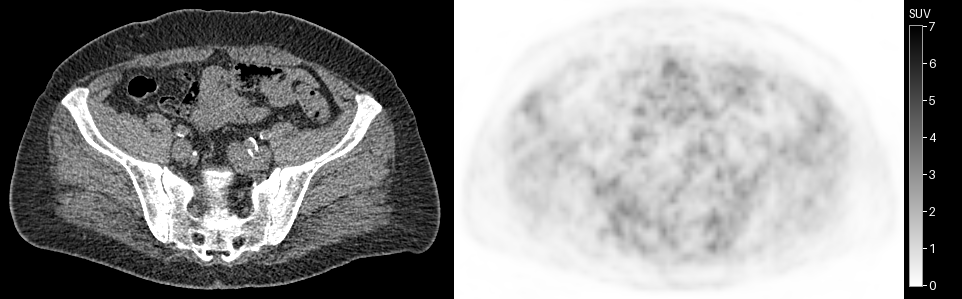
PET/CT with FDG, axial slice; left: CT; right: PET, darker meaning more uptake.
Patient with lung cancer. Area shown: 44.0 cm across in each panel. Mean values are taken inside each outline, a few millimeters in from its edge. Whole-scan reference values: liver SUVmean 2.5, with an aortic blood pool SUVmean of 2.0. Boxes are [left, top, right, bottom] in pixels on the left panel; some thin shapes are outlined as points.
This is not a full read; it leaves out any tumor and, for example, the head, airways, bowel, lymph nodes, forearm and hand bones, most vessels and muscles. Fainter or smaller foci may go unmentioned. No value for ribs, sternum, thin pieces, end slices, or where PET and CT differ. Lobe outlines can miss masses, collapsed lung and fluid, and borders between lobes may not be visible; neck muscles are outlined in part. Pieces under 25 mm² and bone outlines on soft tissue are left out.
The slice passes through the pelvis.
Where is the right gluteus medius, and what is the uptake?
At [51, 135, 137, 205]; SUVmean 1.2.
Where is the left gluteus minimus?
Outline 360,144 364,144 361,151 348,162 330,171 322,171 326,164 350,152.
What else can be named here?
Right iliac vein: [172, 139, 190, 160]; SUVmean 1.9, below the liver
Left iliopsoas: [268, 109, 356, 165]; SUVmean 1.1
Right iliopsoas: [92, 104, 171, 160]; SUVmean 1.0
Right iliac artery: [175, 126, 188, 137]
Right gluteus minimus: outline 63,115 70,116 82,137 116,163 119,171 80,151 63,126; SUVmean 1.2
Right ilium: outline 78,87 88,90 85,103 102,135 138,159 161,167 161,185 170,204 164,240 157,239 149,228 128,170 92,146 78,128 74,116 63,105 63,98; SUVmean 1.8
Left ilium: outline 357,95 370,96 381,109 353,148 320,166 311,175 287,234 281,242 271,243 269,227 272,203 279,189 277,173 285,167 305,163 338,144 356,123; SUVmean 1.9
Left iliac vein: [229, 144, 270, 169]; SUVmean 1.6, below the liver
Left gluteus maximus: [285, 193, 387, 255]; SUVmean 1.0
Right gluteus maximus: [57, 192, 158, 252]; SUVmean 0.9
Left gluteus medius: outline 380,124 388,127 393,141 381,180 310,211 303,208 309,193 332,170 358,155; SUVmean 1.2
Left iliac artery: [260, 130, 268, 138]
Sacrum: [163, 172, 278, 262] and [203, 170, 231, 200]; SUVmean 1.9